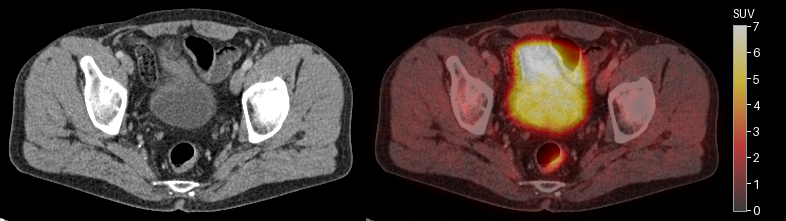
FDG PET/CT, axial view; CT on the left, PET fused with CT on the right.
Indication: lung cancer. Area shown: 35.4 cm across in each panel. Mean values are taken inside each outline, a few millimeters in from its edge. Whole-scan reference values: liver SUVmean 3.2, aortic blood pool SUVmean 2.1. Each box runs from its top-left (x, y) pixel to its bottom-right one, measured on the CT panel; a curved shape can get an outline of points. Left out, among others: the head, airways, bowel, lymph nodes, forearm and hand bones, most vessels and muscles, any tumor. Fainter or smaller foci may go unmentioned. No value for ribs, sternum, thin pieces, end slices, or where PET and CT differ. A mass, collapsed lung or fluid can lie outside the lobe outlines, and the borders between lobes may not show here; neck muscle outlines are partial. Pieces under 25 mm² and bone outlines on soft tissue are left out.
The slice passes through the pelvis.
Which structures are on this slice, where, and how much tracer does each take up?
Urinary bladder (150, 53) to (215, 127): peak above SUV 7, the top of the scale. The left external iliac or femoral artery is at (243, 58) to (251, 69). The right external iliac artery is at (115, 51) to (124, 58). Left external iliac or femoral vein at (231, 67) to (245, 92). Right external iliac vein at (122, 56) to (133, 73). Left gluteus maximus, (206, 139) to (333, 198), SUVmean 0.8. Right gluteus maximus outline (31, 130) (97, 151) (127, 165) (145, 179) (156, 194) (142, 197) (102, 178) (37, 166) (28, 157): SUVmean 0.8. Left gluteus medius (295, 70) to (338, 146): SUVmean 0.9. The right gluteus medius is at (26, 62) to (67, 137), SUVmean 0.9. Left gluteus minimus, outline (306, 68) (310, 70) (310, 78) (301, 121) (288, 137) (275, 140) (288, 117) (300, 74), SUVmean 0.9. Right gluteus minimus (57, 59) to (91, 127): SUVmean 1.0. Left iliopsoas, (246, 47) to (301, 81), SUVmean 0.8. The right iliopsoas is at (72, 41) to (124, 81), SUVmean 0.9. Left ilium and acetabulum (242, 76) to (288, 143): SUVmean 0.9. Right ilium and acetabulum (80, 56) to (127, 133): SUVmean 1.2. Sacrum at (165, 181) to (197, 194).